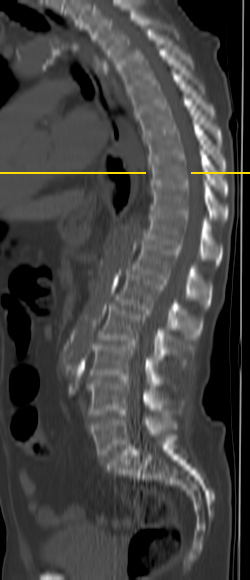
The yellow line on this side view shows where the following axial slice lies.
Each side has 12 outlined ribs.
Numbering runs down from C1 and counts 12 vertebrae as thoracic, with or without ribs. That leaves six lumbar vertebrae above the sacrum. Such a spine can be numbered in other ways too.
The line runs through the body of T10.
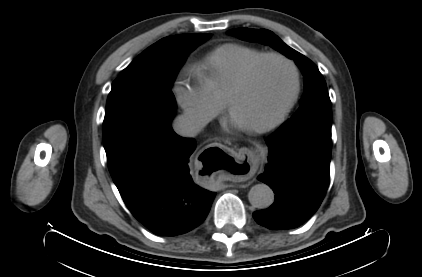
CT, axial slice, soft-tissue window.
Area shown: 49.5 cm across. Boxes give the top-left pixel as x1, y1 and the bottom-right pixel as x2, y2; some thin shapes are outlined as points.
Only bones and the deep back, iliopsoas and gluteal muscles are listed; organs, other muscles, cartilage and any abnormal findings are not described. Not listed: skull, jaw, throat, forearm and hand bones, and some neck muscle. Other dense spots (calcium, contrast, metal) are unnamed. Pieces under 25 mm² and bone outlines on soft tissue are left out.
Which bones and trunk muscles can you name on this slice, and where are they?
T10 vertebra: x1=214 y1=193 x2=245 y2=227 and x1=212 y1=233 x2=246 y2=250. Left 5th rib: x1=293 y1=44 x2=305 y2=54. The left 6th rib is at x1=319 y1=63 x2=327 y2=74. Left 7th rib at x1=329 y1=90 x2=335 y2=102. Left 8th rib: x1=332 y1=127 x2=335 y2=142. Left 9th rib at x1=329 y1=162 x2=333 y2=190. Left 10th rib: x1=291 y1=217 x2=315 y2=233. Right 5th rib at x1=116 y1=58 x2=130 y2=71. The right 6th rib is at x1=103 y1=82 x2=110 y2=94. Right 7th rib: x1=97 y1=107 x2=103 y2=124. The right 8th rib is at x1=101 y1=147 x2=105 y2=165. Right 9th rib: x1=112 y1=185 x2=129 y2=214. The right 10th rib is at x1=142 y1=229 x2=164 y2=242. Sternum: x1=196 y1=19 x2=227 y2=30. The left humerus is at x1=373 y1=140 x2=389 y2=161. Right humerus at x1=34 y1=143 x2=51 y2=166. Left deep back muscles at x1=234 y1=239 x2=278 y2=256. Right deep back muscles: x1=184 y1=242 x2=223 y2=255.